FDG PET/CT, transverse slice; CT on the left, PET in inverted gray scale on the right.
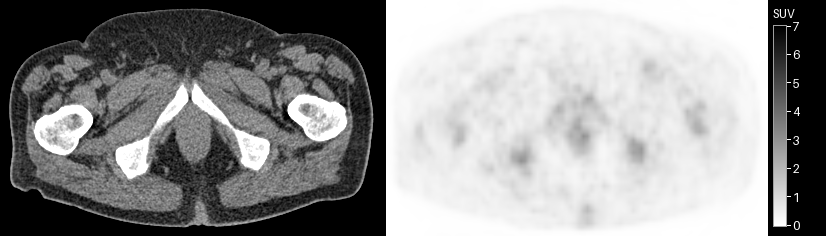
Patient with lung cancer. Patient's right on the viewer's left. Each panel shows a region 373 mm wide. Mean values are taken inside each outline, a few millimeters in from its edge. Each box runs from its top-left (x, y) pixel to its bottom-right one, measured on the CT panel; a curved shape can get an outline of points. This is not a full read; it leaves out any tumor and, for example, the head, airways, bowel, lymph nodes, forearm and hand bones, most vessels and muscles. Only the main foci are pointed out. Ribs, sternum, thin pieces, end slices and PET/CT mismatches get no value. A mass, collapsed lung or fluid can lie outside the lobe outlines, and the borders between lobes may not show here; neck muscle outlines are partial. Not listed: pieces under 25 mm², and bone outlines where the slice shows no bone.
Pelvic level.
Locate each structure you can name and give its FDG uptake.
Outlined structures:
Left gluteus maximus: (221, 143) to (342, 206); SUVmean about 0.5
Right gluteus maximus: (35, 154) to (179, 210); SUVmean about 0.6
Left iliopsoas: (282, 77) to (302, 96); SUVmean about 0.8
Right iliopsoas: (72, 84) to (94, 105); SUVmean about 0.7
Left ischium and pubic bone: outline (195, 83) (234, 129) (268, 141) (267, 156) (257, 170) (243, 165) (237, 141) (192, 100); SUVmean about 1.9
Right ischium and pubic bone: outline (181, 84) (187, 102) (150, 135) (145, 155) (148, 165) (144, 173) (126, 176) (115, 152) (118, 147) (142, 140) (152, 133); SUVmean about 1.8
Left femur: (288, 94) to (346, 140); SUVmean about 1.1
Right femur: (34, 105) to (92, 154); SUVmean about 0.9